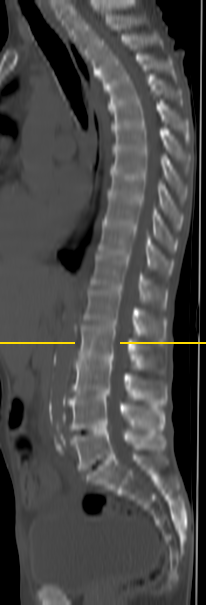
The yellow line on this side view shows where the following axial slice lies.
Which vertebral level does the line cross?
The line crosses the L2 vertebral body.
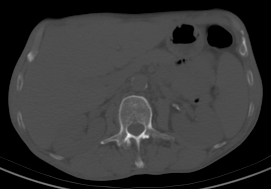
Axial CT, bone window.
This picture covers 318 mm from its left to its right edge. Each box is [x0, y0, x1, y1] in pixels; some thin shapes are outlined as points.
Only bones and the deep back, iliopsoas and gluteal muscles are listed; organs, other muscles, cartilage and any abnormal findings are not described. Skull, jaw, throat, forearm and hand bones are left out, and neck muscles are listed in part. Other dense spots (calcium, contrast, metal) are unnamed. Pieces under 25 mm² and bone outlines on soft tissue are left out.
On this slice:
Part of L1: [135, 160, 141, 165]
L2: outline 133,95 147,101 151,109 152,128 170,137 141,138 138,146 132,137 120,145 114,140 101,143 120,131 118,115 121,101
Left rib 9: [240, 41, 247, 55]
Left rib 10: [247, 71, 253, 84]
Left rib 11: [249, 104, 253, 115]
Left rib 12: [214, 142, 225, 148]
Right rib 10: [17, 74, 22, 89]
Right rib 11: [17, 113, 23, 127]
Right rib 12: [50, 153, 62, 159]
Left paraspinal muscles: [144, 141, 201, 170]
Right paraspinal muscles: [72, 147, 134, 175]
Left psoas muscle: [156, 101, 166, 128]
Right psoas muscle: [107, 111, 114, 131]